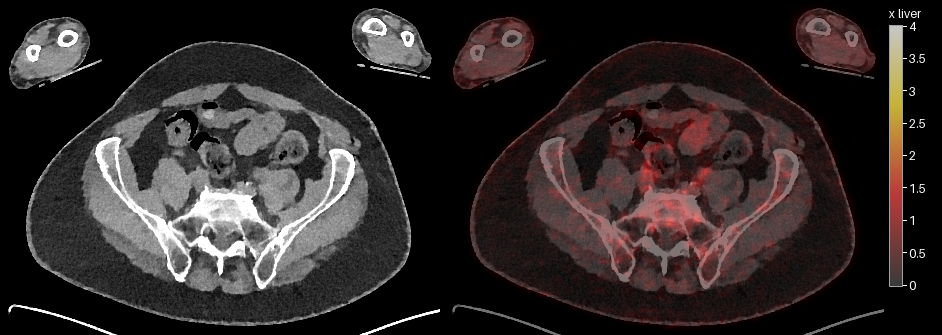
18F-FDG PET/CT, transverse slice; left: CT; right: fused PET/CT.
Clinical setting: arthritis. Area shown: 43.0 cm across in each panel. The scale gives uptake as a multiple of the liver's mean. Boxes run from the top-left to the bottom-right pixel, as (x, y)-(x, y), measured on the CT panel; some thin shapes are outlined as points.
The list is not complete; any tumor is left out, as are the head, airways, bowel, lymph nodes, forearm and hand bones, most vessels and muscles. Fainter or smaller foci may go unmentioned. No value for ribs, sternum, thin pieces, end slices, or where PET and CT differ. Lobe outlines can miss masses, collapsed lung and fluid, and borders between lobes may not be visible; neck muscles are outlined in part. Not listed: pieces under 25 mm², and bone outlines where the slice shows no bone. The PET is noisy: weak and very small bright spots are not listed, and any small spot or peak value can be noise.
Pelvic level.
On this slice:
- Left iliac artery: (254, 168)-(266, 178)
- Right iliac artery: (191, 168)-(206, 178)
- Left iliac vein: (237, 182)-(257, 196)
- Right iliac vein: (191, 177)-(205, 188)
- Left deep back muscles: (224, 260)-(250, 292); mean uptake 0.3 times the liver's
- Right deep back muscles: (191, 256)-(214, 289); mean uptake 0.3 times the liver's
- Left gluteus maximus: outline (324, 253) (330, 253) (308, 275) (293, 282) (278, 281) (278, 276) (283, 271); mean uptake 0.2 times the liver's
- Right gluteus maximus: outline (103, 233) (117, 237) (156, 260) (162, 266) (163, 276) (152, 275) (135, 264) (109, 244) (101, 235); mean uptake 0.2 times the liver's
- Left gluteus medius: outline (357, 174) (365, 182) (365, 202) (353, 227) (305, 258) (284, 262) (287, 251) (304, 229) (331, 212) (351, 190); mean uptake 0.2 times the liver's
- Right gluteus medius: outline (87, 166) (94, 169) (126, 212) (156, 237) (162, 250) (159, 255) (146, 252) (118, 235) (90, 212) (83, 190) (83, 174); mean uptake 0.2 times the liver's
- Left iliopsoas: (258, 160)-(331, 222); mean uptake 0.2 times the liver's
- Right iliopsoas: (120, 154)-(188, 213); mean uptake 0.2 times the liver's
- Left ilium: outline (330, 147) (346, 148) (353, 156) (349, 184) (337, 200) (295, 234) (278, 259) (275, 275) (261, 290) (256, 284) (253, 268) (262, 251) (278, 237) (285, 225) (306, 215) (327, 194) (331, 178); mean uptake 0.5 times the liver's
- Right ilium: outline (113, 135) (122, 138) (118, 144) (118, 166) (126, 190) (142, 208) (165, 221) (166, 227) (189, 256) (191, 264) (183, 281) (176, 280) (170, 273) (166, 254) (155, 233) (124, 203) (104, 177) (95, 148) (101, 139); mean uptake 0.4 times the liver's
- Sacrum: (167, 190)-(278, 270); mean uptake 0.6 times the liver's